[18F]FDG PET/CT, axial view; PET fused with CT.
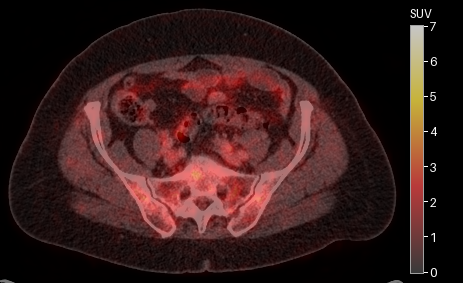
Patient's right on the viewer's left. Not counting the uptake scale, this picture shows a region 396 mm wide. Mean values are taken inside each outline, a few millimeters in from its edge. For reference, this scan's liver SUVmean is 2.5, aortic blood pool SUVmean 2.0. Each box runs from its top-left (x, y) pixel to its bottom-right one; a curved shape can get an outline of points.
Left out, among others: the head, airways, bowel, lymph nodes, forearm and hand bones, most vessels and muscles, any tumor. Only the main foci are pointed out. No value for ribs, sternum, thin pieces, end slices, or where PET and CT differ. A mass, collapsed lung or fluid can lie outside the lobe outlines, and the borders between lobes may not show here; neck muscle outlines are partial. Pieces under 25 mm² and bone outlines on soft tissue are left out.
Pelvic level.
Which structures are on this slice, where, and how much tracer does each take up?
The left iliac artery is at (238, 150) to (248, 159) and (221, 141) to (229, 146). The right iliac artery is at (161, 138) to (173, 154). Left iliac vein: (218, 146) to (242, 165). The right iliac vein is at (164, 150) to (177, 165). The left deep back muscles are at (207, 220) to (226, 239), SUVmean about 0.9. Right deep back muscles (177, 221) to (196, 237): SUVmean about 0.7. The left gluteus maximus is at (257, 192) to (333, 234), SUVmean about 0.7. Right gluteus maximus, outline (73, 193) (133, 215) (145, 224) (146, 233) (135, 233) (116, 223) (80, 213) (70, 205), SUVmean about 0.8. The left gluteus medius is at outline (321, 118) (330, 121) (339, 133) (345, 157) (342, 169) (328, 182) (270, 211) (267, 206) (275, 192) (314, 154), SUVmean about 0.8. The right gluteus medius is at outline (72, 127) (79, 132) (92, 160) (133, 198) (136, 208) (115, 205) (96, 192) (73, 183) (64, 174) (58, 162) (58, 152) (64, 133), SUVmean about 0.9. The right gluteus minimus is at outline (83, 120) (88, 123) (89, 134) (102, 157) (103, 163) (93, 156) (87, 146) (86, 138) (81, 129). Left iliacus outline (297, 107) (302, 115) (299, 148) (283, 165) (273, 169) (261, 168) (261, 163) (274, 154) (289, 134): SUVmean about 0.9. Left psoas, (240, 130) to (268, 160), SUVmean about 1.1. Right iliopsoas (101, 120) to (160, 174): SUVmean about 0.8. The left ilium is at outline (302, 100) (312, 105) (307, 150) (270, 194) (257, 222) (249, 230) (234, 236) (228, 225) (253, 197) (261, 175) (283, 169) (299, 150), SUVmean about 1.8. Right ilium outline (90, 102) (100, 103) (98, 125) (104, 148) (119, 168) (146, 180) (149, 193) (164, 206) (174, 223) (169, 236) (162, 237) (144, 221) (135, 198) (96, 148) (84, 108): SUVmean about 1.9. The sacrum is at (147, 157) to (257, 233), SUVmean about 2.1.